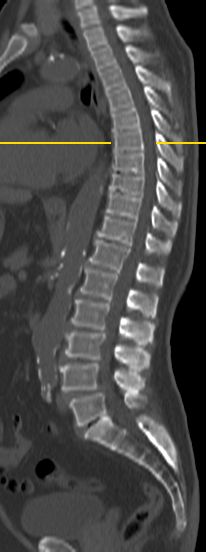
Sagittal CT along the spine; the yellow line, broken over the vertebra, marks the level of the next picture.
Level: T7.
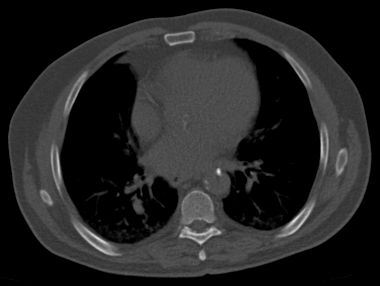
Transverse CT slice, bone window.
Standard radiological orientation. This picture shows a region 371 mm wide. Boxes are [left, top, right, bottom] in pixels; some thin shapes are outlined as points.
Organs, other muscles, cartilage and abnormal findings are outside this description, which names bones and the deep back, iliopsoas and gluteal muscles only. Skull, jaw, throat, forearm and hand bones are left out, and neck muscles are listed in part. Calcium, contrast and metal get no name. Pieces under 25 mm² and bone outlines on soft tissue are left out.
The part of T6 is at [199, 250, 205, 259]. The T7 vertebra is at [181, 191, 214, 224] and [179, 228, 221, 244]. The left 5th rib is at [284, 51, 311, 88]. Left 6th rib at [321, 126, 328, 175]. Left 7th rib at outline 310,202 314,202 302,224 289,235 276,236. The right 5th rib is at [64, 73, 86, 116]. The right 6th rib is at [52, 145, 61, 196]. Right 7th rib: outline 73,222 80,223 99,239 115,246 115,250 121,255 109,255 96,249 79,233. The sternum is at [164, 31, 194, 45]. Left scapula: [335, 149, 347, 174]. Right scapula at [40, 190, 52, 204]. Left deep back muscles: [207, 239, 251, 256]. Right deep back muscles: [155, 240, 195, 259].